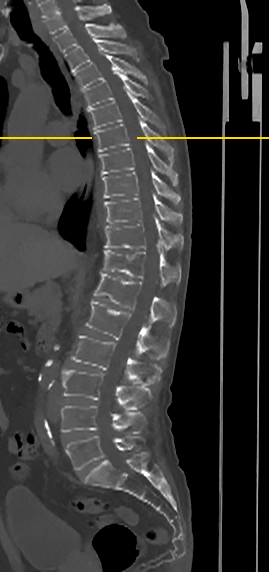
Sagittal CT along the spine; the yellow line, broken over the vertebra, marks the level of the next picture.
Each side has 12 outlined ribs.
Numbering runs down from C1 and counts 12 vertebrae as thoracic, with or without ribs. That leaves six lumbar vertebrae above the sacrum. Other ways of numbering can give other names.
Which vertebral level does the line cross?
The slice is at T7.
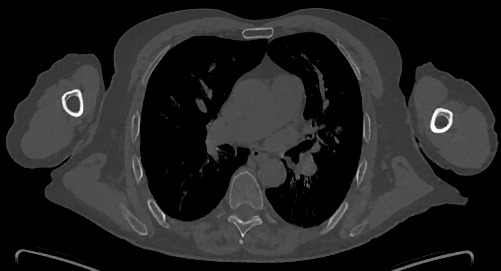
CT, axial slice, bone window.
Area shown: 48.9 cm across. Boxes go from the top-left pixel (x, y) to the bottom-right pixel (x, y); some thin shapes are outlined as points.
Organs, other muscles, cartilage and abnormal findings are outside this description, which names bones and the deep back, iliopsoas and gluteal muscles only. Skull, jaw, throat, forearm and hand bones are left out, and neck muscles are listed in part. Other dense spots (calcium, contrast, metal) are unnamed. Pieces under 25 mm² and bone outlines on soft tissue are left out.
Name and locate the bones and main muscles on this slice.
Labeled structures:
- T7 vertebra: (227, 172) to (264, 209) and (227, 216) to (261, 238)
- Left 4th rib: (338, 44) to (360, 80)
- Left 5th rib: (363, 113) to (369, 141)
- Left 6th rib: (357, 161) to (366, 186)
- Left 7th rib: (320, 202) to (346, 234)
- Right 4th rib: (143, 45) to (168, 84)
- Right 5th rib: (132, 111) to (139, 141)
- Right 6th rib: (132, 156) to (142, 183)
- Right 7th rib: (147, 199) to (168, 227)
- Sternum: (242, 27) to (273, 38)
- Left humerus: (431, 107) to (453, 132)
- Right humerus: (61, 87) to (83, 117)
- Left scapula: (353, 226) to (359, 232)
- Right scapula: (124, 212) to (144, 234)
- Left deep back muscles: (247, 227) to (289, 247)
- Right deep back muscles: (200, 224) to (237, 244)